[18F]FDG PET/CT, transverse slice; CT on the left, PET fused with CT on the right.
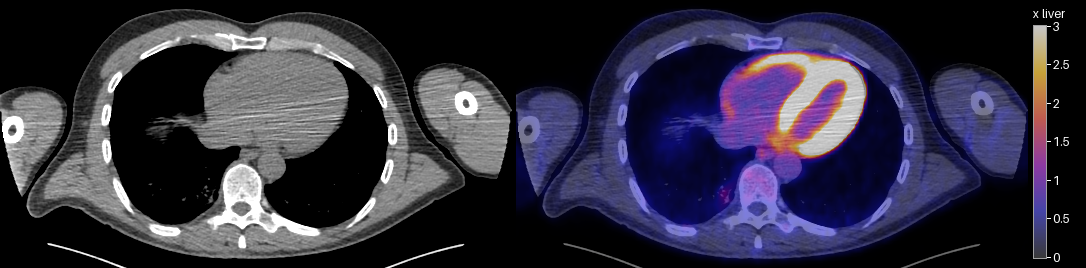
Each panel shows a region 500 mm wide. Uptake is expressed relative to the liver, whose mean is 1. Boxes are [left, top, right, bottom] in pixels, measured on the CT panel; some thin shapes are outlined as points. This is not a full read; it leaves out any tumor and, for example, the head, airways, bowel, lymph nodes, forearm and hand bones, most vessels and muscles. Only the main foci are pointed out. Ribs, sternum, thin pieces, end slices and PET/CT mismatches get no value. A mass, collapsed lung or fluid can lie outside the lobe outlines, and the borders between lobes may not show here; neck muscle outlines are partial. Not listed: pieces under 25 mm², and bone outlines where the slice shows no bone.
The slice passes through the chest.
Structures:
Lower lobe of the left lung: [265, 146, 386, 227]; about 0.3 x liver
Lower lobe of the right lung: [110, 117, 237, 224]; about 0.3 x liver
Middle lobe of the right lung: [110, 45, 237, 130]; about 0.2 x liver
Upper lobe of the left lung: [322, 60, 387, 147]; about 0.2 x liver
Heart muscle: outline 317,63 328,64 342,75 347,84 347,103 336,127 319,145 294,153 286,150 280,141 300,143 313,137 328,122 340,94 334,75 315,71 304,77 287,102 274,112 270,127 264,120 264,109 292,75; above the display maximum of 3 x liver
Left atrium: [268, 131, 276, 139]
Right atrium: [204, 74, 260, 139]; about 1.0 x liver
Left ventricle: [269, 72, 339, 142]; about 2.0 x liver
Right ventricle: [231, 54, 317, 113]; about 1.6 x liver
Aorta: [259, 154, 286, 181]; about 0.8 x liver
IVC: [204, 126, 248, 145]; about 0.9 x liver
Left paraspinal muscles: [248, 226, 296, 247]; about 0.3 x liver
Right paraspinal muscles: [188, 226, 237, 247]; about 0.4 x liver
Left humerus: [455, 91, 477, 114]; about 0.3 x liver
Right humerus: [2, 116, 23, 143]; about 0.2 x liver
Sternum: [229, 34, 266, 48]
Vertebrae (parts of two levels): [208, 164, 277, 231] and [238, 235, 245, 247]; about 0.8 x liver
Right ribs: [141, 41, 171, 57] and [109, 72, 120, 91] and [103, 104, 110, 123] and [103, 140, 110, 162] and [114, 180, 133, 213] and [151, 225, 180, 234]
Left ribs: [320, 47, 353, 68] and [374, 86, 385, 107] and [389, 124, 396, 143] and [381, 160, 393, 182] and [348, 198, 374, 227] and outline 273,212 301,226 317,229 319,233 304,234 289,230 284,225 278,224 271,214